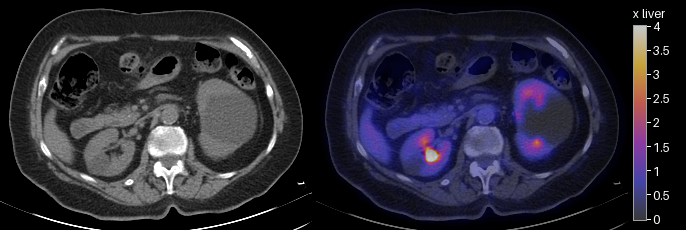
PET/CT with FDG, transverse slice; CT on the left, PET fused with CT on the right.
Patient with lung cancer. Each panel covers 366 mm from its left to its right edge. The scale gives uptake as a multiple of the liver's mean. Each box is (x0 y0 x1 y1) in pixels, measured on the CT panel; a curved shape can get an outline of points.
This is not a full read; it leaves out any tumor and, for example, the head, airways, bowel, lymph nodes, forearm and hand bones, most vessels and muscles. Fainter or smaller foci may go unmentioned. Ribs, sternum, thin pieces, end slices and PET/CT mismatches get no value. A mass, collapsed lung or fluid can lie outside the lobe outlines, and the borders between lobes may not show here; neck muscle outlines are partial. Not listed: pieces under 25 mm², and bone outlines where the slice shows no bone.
Abdominal level.
Structures:
- Left kidney: (198 79 252 157); mean uptake 0.9 times the liver's
- Right kidney: (84 129 135 175); mean uptake 1.0 times the liver's
- Liver: (43 107 73 163); here 0.9 times the whole liver's mean
- Pancreas: (106 106 138 125); mean uptake 0.7 times the liver's
- Stomach: (146 53 181 84); mean uptake 0.3 times the liver's
- Aorta: (160 107 178 124); mean uptake 0.8 times the liver's
- Inferior vena cava: (137 117 144 123)
- Left deep back muscles: (175 171 218 197); mean uptake 0.2 times the liver's
- Right deep back muscles: (110 178 163 203); mean uptake 0.3 times the liver's
- Left psoas: (189 146 192 154)
- Right psoas: (141 150 147 164)
- Vertebrae (parts of two levels): (153 126 186 153) and (149 148 165 156) and (177 161 186 174) and (154 162 159 173) and (156 166 179 193)
- Right ribs: (38 80 45 94) and (41 141 50 157) and (80 174 93 180) and (125 180 132 184)
- Left ribs: (267 85 272 97) and (267 135 275 151) and (219 172 234 177)
Increased uptake in or close to the left kidney lies at (217 140 223 145); peak uptake 2.9 times the liver's mean. Increased uptake in or close to the right kidney lies at (105 137 124 162); peak over 4 x liver, where the scale ends.